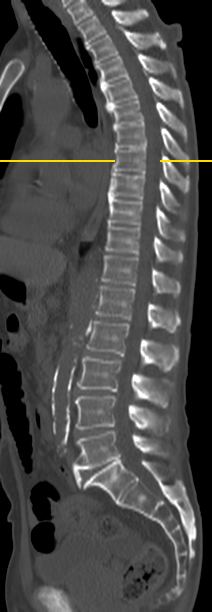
Sagittal CT along the spine; the yellow line, broken over the vertebra, marks the level of the next picture.
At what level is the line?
The line runs through the body of T8.
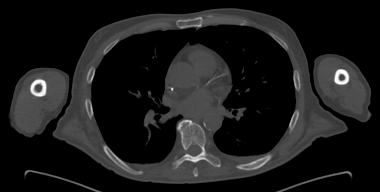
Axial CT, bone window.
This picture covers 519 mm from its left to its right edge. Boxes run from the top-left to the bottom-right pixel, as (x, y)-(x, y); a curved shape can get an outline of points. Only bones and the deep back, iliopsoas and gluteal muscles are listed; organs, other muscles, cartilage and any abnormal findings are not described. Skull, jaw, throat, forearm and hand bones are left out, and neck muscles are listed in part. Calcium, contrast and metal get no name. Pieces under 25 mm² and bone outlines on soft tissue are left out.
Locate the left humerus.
At (334, 69)-(349, 84).
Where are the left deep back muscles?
At (199, 163)-(226, 174).
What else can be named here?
Left 5th rib: (270, 33)-(287, 49)
Sternum: (176, 17)-(203, 27)
Left 7th rib: (289, 111)-(298, 133)
Right 5th rib: (104, 40)-(117, 54)
Right 8th rib: outline (103, 146) (107, 147) (130, 169) (138, 172) (140, 171) (141, 173) (131, 173) (120, 167) (108, 156)
Left 8th rib: (237, 154)-(271, 169)
Left 4th rib: (240, 21)-(246, 24)
T8 vertebra: outline (190, 124) (203, 129) (204, 150) (219, 160) (218, 167) (205, 159) (194, 162) (186, 159) (173, 168) (172, 163) (186, 153) (195, 157) (202, 151) (197, 144) (191, 144) (186, 149) (182, 145) (182, 132)
Right humerus: (30, 78)-(46, 96)
Right 6th rib: (86, 67)-(94, 82)
Right deep back muscles: (163, 163)-(192, 176)
Left 6th rib: (294, 71)-(299, 90)
Right 7th rib: (85, 100)-(92, 118)
Part of T7: (193, 168)-(197, 175)